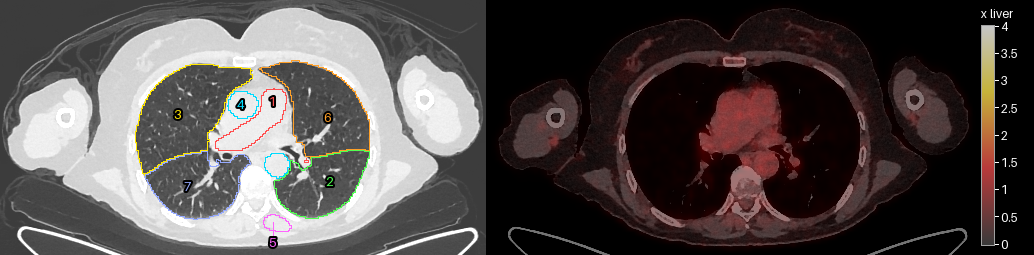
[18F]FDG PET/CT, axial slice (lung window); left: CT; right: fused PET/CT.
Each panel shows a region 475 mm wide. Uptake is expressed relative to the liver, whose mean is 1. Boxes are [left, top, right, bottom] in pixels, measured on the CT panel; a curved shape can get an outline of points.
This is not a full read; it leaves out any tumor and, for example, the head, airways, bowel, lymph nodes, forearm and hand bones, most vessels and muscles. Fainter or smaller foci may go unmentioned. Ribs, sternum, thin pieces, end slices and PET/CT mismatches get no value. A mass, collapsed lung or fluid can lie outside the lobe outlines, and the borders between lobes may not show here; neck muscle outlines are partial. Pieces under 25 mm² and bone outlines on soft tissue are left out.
Chest.
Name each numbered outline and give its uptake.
1: pulmonary artery, mean uptake 0.8 times the liver's
2: left lower lobe, mean uptake 0.1 times the liver's
3: right upper lobe, mean uptake 0.1 times the liver's
4: aorta, mean uptake 0.9 times the liver's
5: left deep back muscles, mean uptake 0.4 times the liver's
6: left upper lobe, mean uptake 0.1 times the liver's
7: right lower lobe, mean uptake 0.2 times the liver's
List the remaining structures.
Right deep back muscles: [221, 215, 252, 231]; mean uptake 0.4 times the liver's
Left humerus: [416, 88, 435, 109]; mean uptake 0.2 times the liver's
Right humerus: [56, 107, 74, 127]; mean uptake 0.2 times the liver's
Sternum: [232, 56, 256, 66]
Vertebrae (parts of two levels): [242, 176, 270, 210] and [245, 211, 266, 221]
Right ribs: [139, 77, 163, 105] and [129, 135, 135, 154] and [136, 171, 146, 193] and [227, 194, 242, 214] and [161, 208, 194, 227]
Left ribs: [327, 68, 352, 87] and [367, 112, 374, 130] and [369, 148, 376, 167] and [344, 184, 362, 211] and [270, 193, 299, 221]